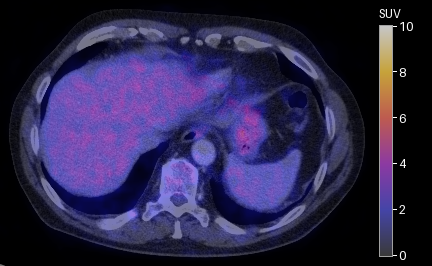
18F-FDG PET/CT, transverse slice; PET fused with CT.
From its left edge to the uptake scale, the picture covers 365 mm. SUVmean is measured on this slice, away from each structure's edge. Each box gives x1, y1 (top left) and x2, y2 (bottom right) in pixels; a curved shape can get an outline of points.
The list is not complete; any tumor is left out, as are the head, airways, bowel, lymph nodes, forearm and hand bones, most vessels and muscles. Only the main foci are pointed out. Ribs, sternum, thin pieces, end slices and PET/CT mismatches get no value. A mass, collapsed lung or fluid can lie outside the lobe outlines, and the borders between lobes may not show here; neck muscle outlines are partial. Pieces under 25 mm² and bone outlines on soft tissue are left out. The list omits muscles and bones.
Lower chest and upper abdomen.
Outlined structures:
Liver: x1=41 y1=60 x2=191 y2=195 and x1=216 y1=113 x2=237 y2=126; SUVmean about 2.8
Left lower lobe: outline 210,180 220,185 230,201 247,210 275,213 294,204 266,223 233,223 216,207 and x1=310 y1=87 x2=321 y2=109
Right lower lobe: outline 161,144 166,144 166,147 155,159 137,200 129,209 117,213 87,213 70,206 62,200 44,172 73,196 106,196 127,181 145,153 and x1=41 y1=74 x2=60 y2=115; SUVmean about 0.9, well below the liver
Right middle lobe: outline 96,44 103,46 94,55 85,59 80,66 58,75 58,71 70,57
Left upper lobe: outline 278,54 300,68 312,86 296,81 282,72
Spleen: x1=227 y1=150 x2=300 y2=207; SUVmean about 2.2, below the liver
Stomach: x1=229 y1=111 x2=268 y2=159; SUVmean about 3.4, above the liver
Myocardium: x1=233 y1=77 x2=246 y2=93
Right ventricle: x1=187 y1=67 x2=232 y2=98; SUVmean about 2.3, below the liver
Aorta: x1=192 y1=139 x2=215 y2=164; SUVmean about 1.6, below the liver
Inferior vena cava: x1=135 y1=131 x2=160 y2=152; SUVmean about 1.7, below the liver